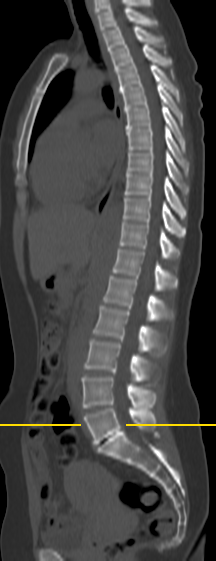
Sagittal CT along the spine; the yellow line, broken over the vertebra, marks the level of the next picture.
The line runs through the body of L5.
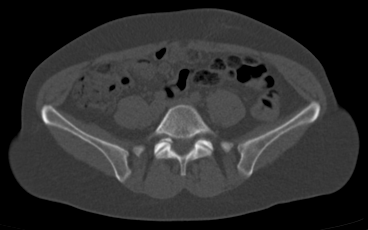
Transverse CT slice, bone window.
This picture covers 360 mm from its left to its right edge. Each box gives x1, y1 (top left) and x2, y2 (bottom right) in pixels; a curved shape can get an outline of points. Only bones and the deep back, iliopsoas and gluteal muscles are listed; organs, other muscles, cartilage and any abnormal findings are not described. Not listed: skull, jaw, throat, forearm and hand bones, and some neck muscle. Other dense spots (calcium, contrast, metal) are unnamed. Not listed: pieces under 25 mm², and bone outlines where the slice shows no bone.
L5 vertebra at x1=152 y1=105 x2=212 y2=138 and outline 195,144 211,153 192,160 189,158 185,164 185,175 181,175 181,164 175,156 156,156 169,145 169,149 178,156 185,156. Left ilium at outline 312,101 320,104 317,118 293,127 267,144 255,159 251,175 246,178 242,175 238,170 241,158 238,145 285,124. Right ilium at outline 44,104 51,104 85,133 128,151 126,164 131,173 126,180 122,183 116,178 109,159 97,147 68,130 45,124 41,116. Sacrum: x1=221 y1=141 x2=232 y2=152 and x1=133 y1=145 x2=145 y2=156. Left deep back muscles at x1=190 y1=159 x2=237 y2=195. The right deep back muscles are at x1=132 y1=159 x2=178 y2=197. Left gluteus medius at x1=258 y1=125 x2=306 y2=167. Right gluteus medius at outline 50,128 58,128 95,148 108,161 109,173 101,172 59,146 50,135. The left psoas is at x1=206 y1=91 x2=241 y2=124. The left iliacus is at x1=246 y1=122 x2=277 y2=135. The right psoas is at x1=115 y1=96 x2=152 y2=127. Right iliacus at outline 69,116 103,128 114,136 114,140 107,140 81,129 70,120.